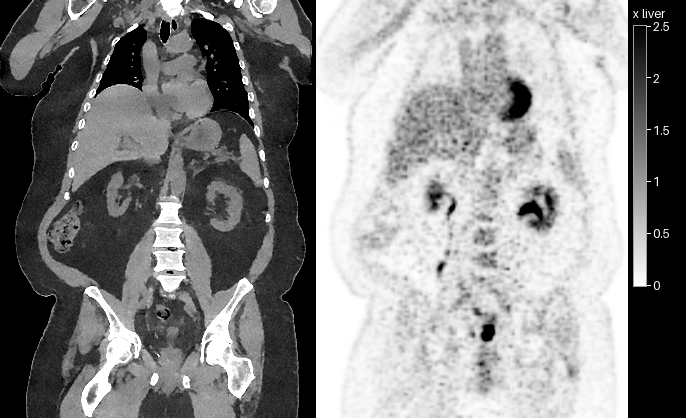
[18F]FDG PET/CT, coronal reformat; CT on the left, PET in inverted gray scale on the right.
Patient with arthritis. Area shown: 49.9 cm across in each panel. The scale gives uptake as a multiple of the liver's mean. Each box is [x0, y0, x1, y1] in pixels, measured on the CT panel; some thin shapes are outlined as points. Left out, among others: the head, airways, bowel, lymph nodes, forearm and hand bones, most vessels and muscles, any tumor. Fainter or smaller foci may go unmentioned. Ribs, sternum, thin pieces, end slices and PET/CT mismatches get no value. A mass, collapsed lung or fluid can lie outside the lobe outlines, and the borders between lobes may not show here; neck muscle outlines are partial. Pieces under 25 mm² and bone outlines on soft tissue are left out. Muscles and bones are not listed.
The plane lies in the middle of the trunk.
Structures:
- Left adrenal: [191, 165, 203, 175]
- Left kidney: [207, 180, 242, 231]; about 1.5 x liver
- Right kidney: [107, 173, 128, 216]; about 1.1 x liver
- Liver: [72, 83, 170, 190] and [180, 125, 191, 133]; mean uptake on this slice 1.0 times the whole liver's mean
- Lower lobe of the left lung: [211, 89, 252, 124]; about 0.2 x liver
- Lower lobe of the right lung: [95, 84, 111, 94]
- Middle lobe of the right lung: [99, 69, 141, 88]; about 0.3 x liver
- Upper lobe of the left lung: [192, 18, 243, 100]; about 0.3 x liver
- Upper lobe of the right lung: [105, 28, 145, 69]; about 0.3 x liver
- Pancreas: [212, 148, 228, 160] and [204, 153, 207, 157]
- Spleen: [239, 134, 260, 183]; about 0.7 x liver
- Stomach with its contents: [183, 116, 221, 149]; about 1.0 x liver
- Heart muscle: [186, 81, 210, 118]; above the display maximum of 2.5 x liver
- Left atrium: [162, 78, 192, 110]; about 0.9 x liver
- Right atrium: [143, 81, 170, 118]; about 1.0 x liver
- Left ventricle: [188, 89, 199, 112]
- Aorta: [169, 154, 184, 194] and [168, 34, 191, 52]; about 0.8 x liver
- Right iliac artery: [141, 288, 144, 297]
- Left iliac vein: [179, 290, 195, 313]; about 0.9 x liver
- Right iliac vein: [138, 288, 151, 308]
- IVC: [146, 151, 159, 164] and [160, 119, 169, 127]; about 0.6 x liver
- Portal or splenic vein: [123, 135, 137, 149] and [216, 158, 220, 160]
- Pulmonary artery: [160, 54, 195, 74]; about 0.9 x liver
On PET there is increased uptake at [202, 200, 226, 224] and [229, 193, 237, 209], in or next to the left kidney (brightest of these: peak above the display maximum of 2.5 x liver). On PET there is increased uptake at [114, 193, 124, 208], in or next to the right kidney (peak above the display maximum of 2.5 x liver).
Further areas of uptake in the abdomen or pelvis: [165, 324, 178, 341], [132, 201, 138, 214] and [122, 264, 126, 269]; highest among them: peak above the display maximum of 2.5 x liver.